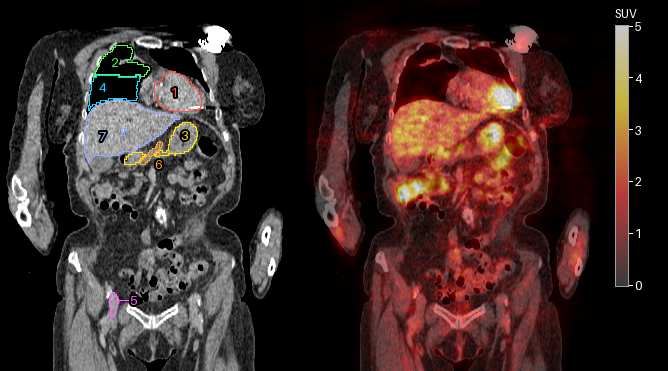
18F-FDG PET/CT, coronal reformat; left: CT; right: fused PET/CT.
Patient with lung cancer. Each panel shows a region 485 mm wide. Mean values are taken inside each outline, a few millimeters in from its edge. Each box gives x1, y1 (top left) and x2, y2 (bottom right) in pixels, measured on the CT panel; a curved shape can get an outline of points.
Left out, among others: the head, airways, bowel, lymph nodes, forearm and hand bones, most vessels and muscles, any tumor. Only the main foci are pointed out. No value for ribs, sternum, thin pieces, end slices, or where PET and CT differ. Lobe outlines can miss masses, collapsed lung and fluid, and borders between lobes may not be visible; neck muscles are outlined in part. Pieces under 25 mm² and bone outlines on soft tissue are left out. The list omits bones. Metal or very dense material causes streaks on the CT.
The plane lies in the front part of the trunk.
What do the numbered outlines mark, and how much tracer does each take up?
1: right ventricle, SUVmean 2.8
2: right upper lobe, SUVmean 0.6
3: stomach, SUVmean 3.5; within 1 cm of its outline or inside it: peak above SUV 5, the top of the scale
4: right middle lobe, SUVmean 0.6
5: right external iliac or femoral vein, SUVmean 1.3
6: pancreas
7: liver, SUVmean 2.5
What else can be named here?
Gallbladder: x1=89 y1=156 x2=112 y2=171; SUVmean 1.3
Left upper lobe: outline 173,47 183,49 190,54 200,71 201,78 207,89 195,76 160,65 150,53 151,49 167,51; SUVmean 0.6
Right atrium: x1=141 y1=79 x2=149 y2=89
Aorta: x1=157 y1=210 x2=164 y2=218
Left external iliac or femoral artery: x1=194 y1=292 x2=200 y2=304
Left femoral artery: x1=198 y1=315 x2=201 y2=321
Right external iliac or femoral artery: x1=105 y1=285 x2=111 y2=295
Left external iliac or femoral vein: x1=188 y1=294 x2=197 y2=321; SUVmean 0.8
Left iliopsoas: x1=204 y1=270 x2=226 y2=314; SUVmean 0.8
Right iliopsoas: x1=83 y1=270 x2=104 y2=316; SUVmean 1.1
Further areas of uptake in the abdomen or pelvis: x1=91 y1=185 x2=104 y2=199, x1=104 y1=182 x2=115 y2=192 and x1=193 y1=154 x2=199 y2=162; brightest of these: peak above SUV 5, the top of the scale.